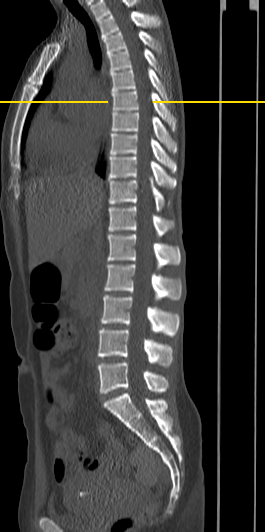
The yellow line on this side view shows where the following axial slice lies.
The line crosses the T7 vertebral body.
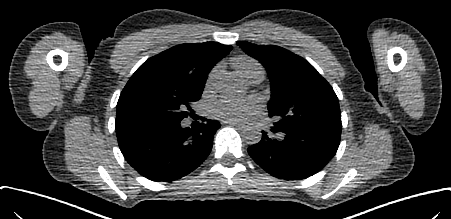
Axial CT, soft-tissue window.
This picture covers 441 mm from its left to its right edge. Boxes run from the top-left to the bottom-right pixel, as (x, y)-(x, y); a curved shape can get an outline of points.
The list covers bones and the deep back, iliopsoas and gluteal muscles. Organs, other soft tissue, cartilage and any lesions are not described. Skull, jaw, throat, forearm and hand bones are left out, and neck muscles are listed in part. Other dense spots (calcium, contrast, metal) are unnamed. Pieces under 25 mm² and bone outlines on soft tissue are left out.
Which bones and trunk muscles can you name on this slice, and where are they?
| Structure | Location |
|---|---|
| T7 | (215, 128)-(241, 158) and (208, 165)-(245, 178) |
| left rib 3 | (308, 58)-(322, 74) |
| left rib 4 | (334, 85)-(342, 99) |
| left rib 5 | (342, 112)-(347, 127) |
| left rib 6 | (337, 142)-(344, 159) |
| left rib 7 | (294, 172)-(324, 187) |
| right rib 3 | (129, 57)-(145, 74) |
| right rib 4 | (111, 91)-(119, 108) |
| right rib 5 | (109, 118)-(114, 133) |
| right rib 6 | (114, 148)-(124, 167) |
| right rib 7 | (137, 177)-(167, 190) |
| sternum | (214, 32)-(238, 44) |
| left humerus | (387, 47)-(407, 71) |
| right humerus | (46, 49)-(67, 70) |
| left scapula | (323, 169)-(356, 198) |
| right scapula | (98, 166)-(125, 198) |
| left paraspinal muscles | (235, 174)-(265, 190) |
| right paraspinal muscles | (192, 174)-(225, 190) |